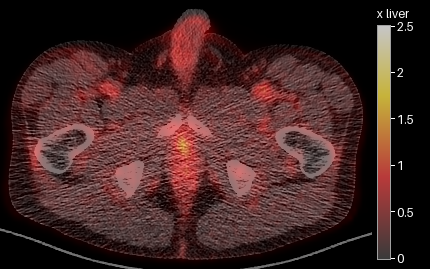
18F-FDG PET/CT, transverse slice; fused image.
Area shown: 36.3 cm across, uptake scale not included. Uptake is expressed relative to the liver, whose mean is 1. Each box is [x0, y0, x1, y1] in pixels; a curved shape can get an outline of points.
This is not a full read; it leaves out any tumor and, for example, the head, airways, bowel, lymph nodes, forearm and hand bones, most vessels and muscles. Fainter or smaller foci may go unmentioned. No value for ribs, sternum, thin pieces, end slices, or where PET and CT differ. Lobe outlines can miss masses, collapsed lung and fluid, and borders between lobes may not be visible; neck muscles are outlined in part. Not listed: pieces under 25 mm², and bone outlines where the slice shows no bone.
Pelvis.
[{"structure": "left gluteus maximus", "location": "[200, 180, 331, 246]", "uptake": "mean uptake 0.2 times the liver's"}, {"structure": "right gluteus maximus", "location": "[37, 177, 170, 245]", "uptake": "mean uptake 0.2 times the liver's"}, {"structure": "left iliopsoas", "location": "[277, 101, 294, 120]", "uptake": "mean uptake 0.3 times the liver's"}, {"structure": "right iliopsoas", "location": "[80, 100, 96, 119]"}, {"structure": "left ischium", "location": "[226, 160, 254, 196]", "uptake": "mean uptake 0.5 times the liver's"}, {"structure": "left pubic bone", "location": "[186, 110, 211, 139]"}, {"structure": "right ischium", "location": "[115, 160, 144, 197]", "uptake": "mean uptake 0.4 times the liver's"}, {"structure": "right pubic bone", "location": "[157, 112, 182, 137]"}, {"structure": "left femur", "location": "[275, 126, 334, 177]", "uptake": "mean uptake 0.2 times the liver's"}, {"structure": "right femur", "location": "[35, 123, 94, 173]", "uptake": "mean uptake 0.2 times the liver's"}]